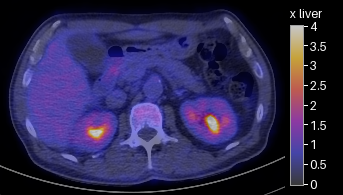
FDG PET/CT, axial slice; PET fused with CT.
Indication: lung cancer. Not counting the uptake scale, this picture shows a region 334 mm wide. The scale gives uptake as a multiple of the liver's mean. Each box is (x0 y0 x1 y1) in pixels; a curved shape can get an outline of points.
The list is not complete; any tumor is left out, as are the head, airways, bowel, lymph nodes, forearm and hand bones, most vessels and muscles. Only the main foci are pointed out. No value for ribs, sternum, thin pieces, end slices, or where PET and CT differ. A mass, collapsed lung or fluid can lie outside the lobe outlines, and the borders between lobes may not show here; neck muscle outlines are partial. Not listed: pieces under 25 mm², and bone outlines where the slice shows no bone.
Abdominal level.
[{"structure": "left adrenal gland", "location": "(173 88 186 96)"}, {"structure": "gallbladder", "location": "(67 34 107 72)", "uptake": "mean uptake 0.4 times the liver's"}, {"structure": "left kidney", "location": "(179 98 236 143)", "uptake": "mean uptake 1.4 times the liver's"}, {"structure": "right kidney", "location": "(72 112 117 151)", "uptake": "mean uptake 1.9 times the liver's"}, {"structure": "liver", "location": "(28 29 92 147) and (117 30 159 40)", "uptake": "here 1.0 times the whole liver's mean"}, {"structure": "pancreas", "location": "(119 55 204 92)", "uptake": "mean uptake 0.7 times the liver's"}, {"structure": "stomach", "location": "(122 34 196 60)", "uptake": "mean uptake 0.6 times the liver's"}, {"structure": "aorta", "location": "(142 79 163 97)", "uptake": "mean uptake 0.7 times the liver's"}, {"structure": "inferior vena cava", "location": "(106 89 126 107)", "uptake": "mean uptake 0.7 times the liver's"}, {"structure": "portal and splenic vein", "location": "(140 69 144 75)"}, {"structure": "left deep back muscles", "location": "(154 143 209 172)", "uptake": "mean uptake 0.4 times the liver's"}, {"structure": "right deep back muscles", "location": "(87 148 145 175)", "uptake": "mean uptake 0.4 times the liver's"}, {"structure": "left psoas", "location": "(165 108 173 128)"}, {"structure": "right psoas", "location": "(119 118 125 134)"}, {"structure": "vertebra", "location": "outline 142,103 157,107 162,131 176,139 154,143 150,147 150,167 147,150 142,144 134,147 128,143 121,144 132,133 132,108", "uptake": "mean uptake 1.1 times the liver's"}, {"structure": "right ribs", "location": "(23 71 29 86) and (26 119 35 136) and (62 154 76 161)"}, {"structure": "left ribs", "location": "(247 49 251 55) and (255 64 262 78) and (257 105 262 120) and (226 142 238 149)"}]
On PET there is increased uptake at (204 114 220 133), in or next to the left kidney (peak above 4 times the liver's mean, the top of the scale). On PET there is increased uptake at (86 125 107 140), in or next to the right kidney (peak above 4 times the liver's mean, the top of the scale).